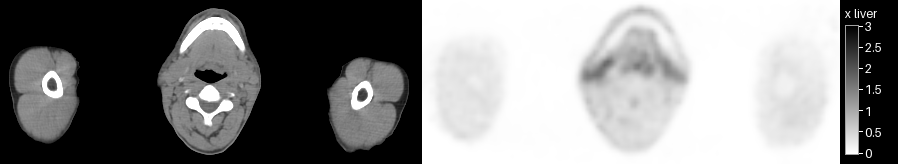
[18F]FDG PET/CT, transverse slice; left: CT; right: PET, darker meaning more uptake.
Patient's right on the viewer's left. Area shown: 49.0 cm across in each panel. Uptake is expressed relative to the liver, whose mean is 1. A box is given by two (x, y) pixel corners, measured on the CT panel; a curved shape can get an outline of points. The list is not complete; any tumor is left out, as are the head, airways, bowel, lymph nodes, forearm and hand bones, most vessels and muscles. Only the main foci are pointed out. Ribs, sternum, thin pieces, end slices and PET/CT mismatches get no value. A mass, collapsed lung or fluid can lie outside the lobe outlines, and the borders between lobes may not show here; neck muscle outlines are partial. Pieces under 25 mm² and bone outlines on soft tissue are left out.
Level of the middle cervical spine.
| Structure | Location | Uptake |
|---|---|---|
| left humerus | (352, 81)-(372, 108) | mean uptake 0.2 times the liver's |
| right humerus | (42, 71)-(62, 97) | mean uptake 0.3 times the liver's |
| cervical vertebra | (200, 85)-(218, 101) and outline (188, 99) (195, 99) (199, 107) (208, 114) (215, 111) (222, 102) (229, 102) (232, 106) (228, 110) (214, 114) (210, 119) (211, 123) (206, 124) (203, 115) (187, 105) | - |
There is a focus of increased uptake at the level of the middle of the neck, right of the midline, in front of the spine (peak uptake 1.8 times the liver's mean), at (163, 59)-(190, 79). Focal uptake at the level of the middle of the neck, near the midline, in front of the spine, at (212, 61)-(220, 68): peak uptake 1.6 times the liver's mean. There is a focus of increased uptake at the level of the middle of the neck, far left of the midline (peak uptake 1.4 times the liver's mean), at (242, 62)-(248, 73). Focal uptake at the level of the middle of the neck, left of the midline, in front of the spine, at (224, 66)-(228, 71): peak uptake 1.4 times the liver's mean.